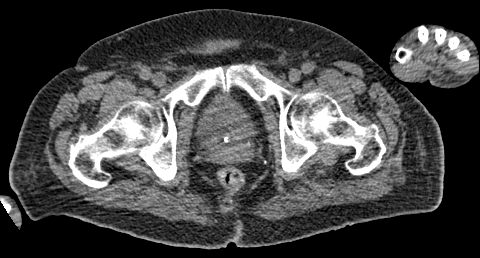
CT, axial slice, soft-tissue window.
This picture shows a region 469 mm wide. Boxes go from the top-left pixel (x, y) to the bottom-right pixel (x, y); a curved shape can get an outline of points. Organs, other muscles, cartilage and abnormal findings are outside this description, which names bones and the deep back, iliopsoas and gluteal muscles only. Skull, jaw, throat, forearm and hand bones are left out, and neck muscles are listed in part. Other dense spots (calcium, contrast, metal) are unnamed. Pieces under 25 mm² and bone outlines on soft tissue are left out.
Pelvic level.
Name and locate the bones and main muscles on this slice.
The left acetabulum, ischium and pubic bone are at outline (239, 64) (253, 65) (260, 75) (295, 93) (285, 120) (291, 129) (293, 124) (316, 145) (316, 151) (296, 171) (286, 172) (282, 166) (277, 99) (271, 97) (259, 101) (238, 86) (228, 88) (226, 72) (231, 65). Right acetabulum, ischium and pubic bone at outline (216, 67) (224, 76) (221, 83) (212, 86) (199, 103) (179, 104) (171, 112) (176, 129) (176, 171) (170, 180) (162, 180) (140, 155) (145, 147) (168, 134) (168, 121) (157, 102) (181, 87) (199, 70). Left femur: (291, 91) to (385, 174). Right femur: (69, 100) to (162, 187). Left gluteus maximus: (257, 167) to (399, 220). Right gluteus maximus at (88, 182) to (207, 223). The left iliopsoas is at (317, 70) to (356, 111). The right iliopsoas is at (103, 79) to (138, 108).